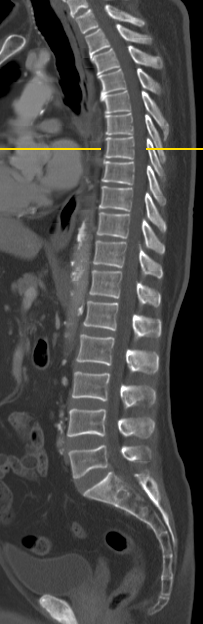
The yellow line on this side view shows where the following axial slice lies.
Level: T7.
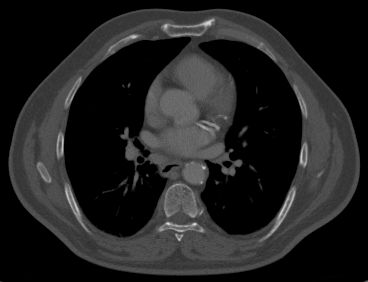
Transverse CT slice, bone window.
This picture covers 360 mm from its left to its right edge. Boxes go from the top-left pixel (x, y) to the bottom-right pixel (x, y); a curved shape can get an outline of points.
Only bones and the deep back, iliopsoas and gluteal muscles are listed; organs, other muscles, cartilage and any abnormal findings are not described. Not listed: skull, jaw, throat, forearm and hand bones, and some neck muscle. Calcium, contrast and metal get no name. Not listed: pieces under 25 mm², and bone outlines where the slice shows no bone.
Part of T6: (176, 234) to (182, 241). T7: (163, 183) to (198, 217) and (157, 222) to (204, 231). Left rib 4: (257, 43) to (275, 59). Left rib 5 at (294, 85) to (307, 116). Left rib 6 at (300, 143) to (307, 167). Left rib 7 at outline (293, 188) (295, 188) (295, 194) (287, 213) (278, 227) (260, 241) (276, 224) (286, 197). Right rib 5 at (65, 77) to (81, 107). The right rib 6 is at (57, 131) to (62, 157). Right rib 7: (65, 183) to (88, 231). Sternum: (167, 22) to (205, 36). The right scapula is at (38, 163) to (50, 182). Left paraspinal muscles: (183, 234) to (225, 254). Right paraspinal muscles at (137, 232) to (175, 254).